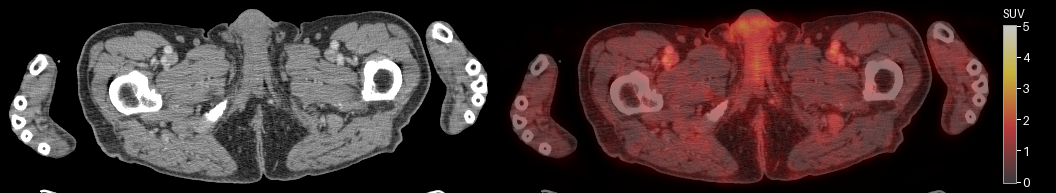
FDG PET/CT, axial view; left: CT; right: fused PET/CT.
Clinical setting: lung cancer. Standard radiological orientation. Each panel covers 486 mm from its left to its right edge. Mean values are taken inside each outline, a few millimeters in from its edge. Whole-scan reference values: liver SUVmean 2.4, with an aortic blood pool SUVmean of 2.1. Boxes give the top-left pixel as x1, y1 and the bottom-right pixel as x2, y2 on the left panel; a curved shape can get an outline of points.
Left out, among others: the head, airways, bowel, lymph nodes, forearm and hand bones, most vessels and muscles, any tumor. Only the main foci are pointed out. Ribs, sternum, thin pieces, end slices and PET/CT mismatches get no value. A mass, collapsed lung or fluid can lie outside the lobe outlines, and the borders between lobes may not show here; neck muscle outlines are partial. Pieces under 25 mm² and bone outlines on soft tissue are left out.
Pelvic level.
Left gluteus maximus x1=291 y1=112 x2=391 y2=168: SUVmean 0.7. Right gluteus maximus x1=119 y1=125 x2=232 y2=171: SUVmean 0.8. Right inferior pubic (ischiopubic) ramus and ischium at x1=208 y1=101 x2=224 y2=119. Left femur, x1=361 y1=59 x2=401 y2=101, SUVmean 0.6. Right femur, x1=109 y1=71 x2=161 y2=114, SUVmean 0.7.